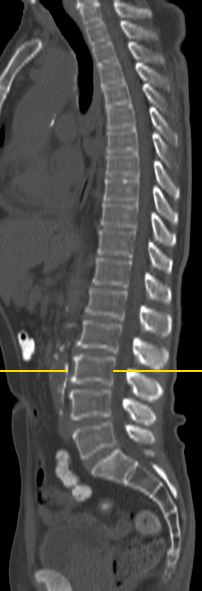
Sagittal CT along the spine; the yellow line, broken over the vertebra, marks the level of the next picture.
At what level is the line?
Level: L3.
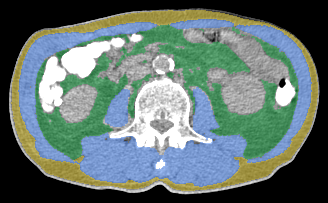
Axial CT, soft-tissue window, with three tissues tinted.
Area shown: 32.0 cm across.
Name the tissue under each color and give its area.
Yellow: subcutaneous fat, 60 cm²
Green: visceral fat, 106 cm²
Blue: skeletal muscle, 133 cm²